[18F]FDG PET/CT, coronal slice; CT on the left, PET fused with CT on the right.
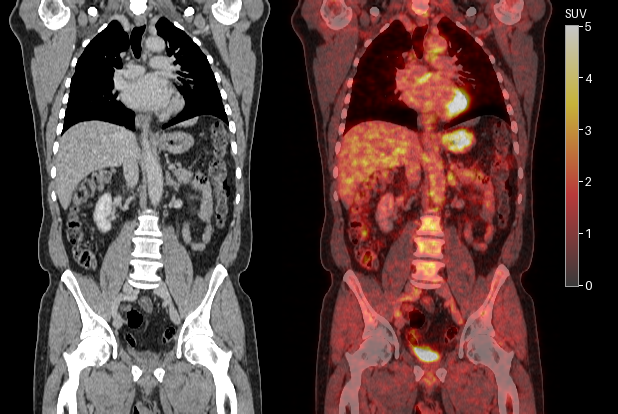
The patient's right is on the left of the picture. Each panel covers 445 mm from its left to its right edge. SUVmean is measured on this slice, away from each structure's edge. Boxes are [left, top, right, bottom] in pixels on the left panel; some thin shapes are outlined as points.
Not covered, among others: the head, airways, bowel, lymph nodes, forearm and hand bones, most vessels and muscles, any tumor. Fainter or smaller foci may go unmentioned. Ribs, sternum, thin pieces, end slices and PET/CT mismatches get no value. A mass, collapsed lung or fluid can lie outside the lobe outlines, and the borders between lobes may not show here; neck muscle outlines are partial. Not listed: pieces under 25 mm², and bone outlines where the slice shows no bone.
The plane lies in the middle of the trunk.
The left adrenal gland is at [165, 170, 177, 190]. The urinary bladder is at [128, 348, 158, 364], peak above SUV 5, the top of the scale. Right kidney at [93, 193, 114, 231]. Liver [55, 122, 126, 209] and [135, 142, 138, 154]: SUVmean 2.3. The left lower lobe is at outline 207,99 220,99 227,123 216,115 201,113 163,128 165,124 171,122 184,109 195,107, SUVmean 0.2. Right lower lobe, outline 121,105 133,114 132,128 102,121 101,119 88,119 87,121 78,121 62,132 64,120 79,118 90,112 113,112, SUVmean 0.3. Right middle lobe [64, 84, 121, 119]: SUVmean 0.5. Left upper lobe, [156, 19, 220, 108], SUVmean 0.7. Right upper lobe, [70, 21, 127, 91], SUVmean 0.5. The pancreas is at [172, 163, 191, 183], SUVmean 2.2. Stomach, [155, 131, 193, 153], SUVmean 3.9. The myocardium is at [166, 94, 184, 115], peak above SUV 5, the top of the scale. Left atrium [123, 75, 169, 110]: SUVmean 2.0. Aorta, [142, 131, 162, 205] and [145, 37, 164, 50] and [144, 124, 147, 128], SUVmean 2.0. Right iliac artery at outline 119,294 122,294 123,296 126,296 127,294 135,294 135,297 134,299 121,299 116,307 115,316 112,316 112,303. Left iliac vein outline 158,281 162,281 167,288 179,318 178,323 174,323 170,319 168,303 154,291 154,288 158,286: SUVmean 1.4. Right iliac vein [112, 315, 121, 327] and [123, 281, 132, 295]: SUVmean 1.4. The inferior vena cava is at [123, 131, 138, 186], SUVmean 1.8. Portal and splenic vein at [168, 163, 174, 168]. Pulmonary artery [123, 66, 143, 78] and [150, 58, 166, 68]: SUVmean 1.7. Left gluteus medius [219, 279, 240, 340]: SUVmean 1.1. Right gluteus medius [48, 285, 67, 349]: SUVmean 1.1. The left gluteus minimus is at [210, 294, 227, 342], SUVmean 1.4. Right gluteus minimus [65, 292, 79, 342]: SUVmean 1.3. The left iliopsoas is at [163, 229, 211, 314], SUVmean 0.9. Right iliopsoas, [74, 223, 131, 319] and [79, 375, 84, 383], SUVmean 0.9. Left ilium and acetabulum, outline 218,264 224,268 226,274 216,288 209,307 207,323 212,334 209,338 195,336 180,348 180,355 176,357 178,337 186,317 203,301 212,274, SUVmean 1.1. Left pubic bone at [154, 367, 163, 381]. The right ilium and acetabulum are at outline 65,270 69,270 73,275 84,301 92,312 102,318 110,328 116,345 114,359 111,348 105,346 99,340 83,340 81,338 83,324 78,303 71,290 60,278, SUVmean 1.1. The right pubic bone is at [132, 365, 141, 381]. Sacrum: [131, 283, 155, 287]. The left clavicle is at [185, 7, 193, 16]. Right clavicle: [88, 7, 96, 16]. Left femur, [185, 333, 236, 413], SUVmean 0.7. The right femur is at [57, 337, 108, 413], SUVmean 0.6. Left humerus [211, 0, 240, 25]: SUVmean 1.1. The right humerus is at [38, 0, 69, 29], SUVmean 0.9. The vertebrae (parts of five levels) are at [130, 0, 146, 8] and [132, 9, 143, 14] and [135, 215, 159, 235] and [132, 238, 161, 258] and [131, 260, 161, 280], SUVmean 2.6. The right ribs are at [98, 24, 106, 31] and [82, 39, 88, 46] and [72, 58, 75, 66] and [65, 79, 69, 87] and [62, 94, 67, 102] and [60, 109, 63, 117] and [57, 124, 61, 134] and [53, 142, 57, 153] and [51, 167, 54, 177] and [51, 191, 54, 199]. Left ribs at [174, 22, 183, 29] and [193, 37, 200, 44] and [207, 56, 211, 63] and [215, 73, 218, 81] and [221, 90, 225, 98] and [224, 105, 230, 113] and [229, 122, 234, 132] and [232, 142, 235, 153] and [236, 169, 239, 177] and [235, 195, 239, 203].